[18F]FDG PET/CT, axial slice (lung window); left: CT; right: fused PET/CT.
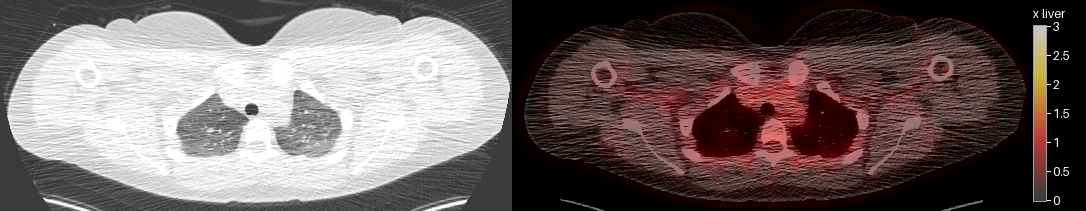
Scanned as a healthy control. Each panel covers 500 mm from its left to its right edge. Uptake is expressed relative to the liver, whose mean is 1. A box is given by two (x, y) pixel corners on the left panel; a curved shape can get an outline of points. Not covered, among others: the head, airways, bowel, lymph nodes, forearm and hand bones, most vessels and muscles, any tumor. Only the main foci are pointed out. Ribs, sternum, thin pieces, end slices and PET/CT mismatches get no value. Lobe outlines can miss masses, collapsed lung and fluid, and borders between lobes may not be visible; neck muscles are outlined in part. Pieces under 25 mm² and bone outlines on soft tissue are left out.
The slice passes through the chest.
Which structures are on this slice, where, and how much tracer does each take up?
On this slice:
- Left upper lobe: (275, 91)-(338, 155); mean uptake 0.4 times the liver's
- Right upper lobe: (178, 94)-(246, 155); mean uptake 0.3 times the liver's
- Left deep back muscles: (261, 158)-(290, 179); mean uptake 0.4 times the liver's
- Right deep back muscles: (224, 158)-(253, 179); mean uptake 0.4 times the liver's
- Left clavicle: (270, 61)-(292, 84); mean uptake 0.6 times the liver's
- Right clavicle: (215, 62)-(244, 84); mean uptake 0.5 times the liver's
- Left humerus: (411, 55)-(437, 80); mean uptake 0.3 times the liver's
- Right humerus: (75, 60)-(100, 87); mean uptake 0.3 times the liver's
- Left scapula: outline (400, 114) (404, 118) (402, 126) (387, 134) (375, 154) (356, 172) (353, 172) (380, 145) (389, 119)
- Right scapula: outline (113, 117) (124, 123) (126, 133) (134, 147) (144, 157) (164, 168) (166, 172) (162, 172) (145, 160) (122, 134) (109, 128) (107, 120)
- Vertebra: (246, 120)-(270, 145) and (240, 149)-(277, 165); mean uptake 0.8 times the liver's
- Right ribs: (192, 88)-(213, 105) and (164, 118)-(176, 134) and (167, 149)-(187, 160)
- Left ribs: (301, 81)-(322, 100) and (341, 114)-(351, 128) and (326, 149)-(345, 162)